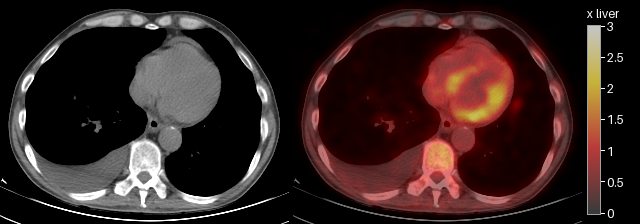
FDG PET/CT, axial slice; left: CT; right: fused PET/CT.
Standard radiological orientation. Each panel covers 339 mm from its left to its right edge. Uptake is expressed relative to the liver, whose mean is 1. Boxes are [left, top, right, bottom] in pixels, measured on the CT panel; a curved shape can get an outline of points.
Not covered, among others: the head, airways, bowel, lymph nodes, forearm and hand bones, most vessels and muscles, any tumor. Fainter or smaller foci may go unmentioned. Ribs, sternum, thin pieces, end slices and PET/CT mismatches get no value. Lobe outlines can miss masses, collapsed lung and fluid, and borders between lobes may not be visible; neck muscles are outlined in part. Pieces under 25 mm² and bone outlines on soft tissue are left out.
Thoracic level.
The lower lobe of the left lung is at [165, 92, 260, 194], about 0.2 x liver. Lower lobe of the right lung, [25, 70, 146, 164], about 0.2 x liver. Middle lobe of the right lung [41, 28, 164, 82]: about 0.2 x liver. The upper lobe of the left lung is at outline 201,29 214,30 227,40 238,59 250,71 255,91 238,93 219,103 224,91 223,70 210,52 185,32, about 0.2 x liver. Heart muscle, outline 205,58 214,61 222,72 222,93 218,104 206,118 197,123 185,124 174,116 196,115 211,103 217,87 215,69 209,64 201,64 169,83 162,94 160,84 176,69 191,61, up to 2.4 x liver. Left atrium at [159, 98, 173, 114]. The right atrium is at [127, 60, 159, 104], about 1.0 x liver. Left ventricle [163, 64, 216, 115]: about 1.2 x liver. The right ventricle is at [144, 40, 206, 83], about 0.9 x liver. Aorta, [159, 126, 181, 152], about 0.7 x liver. Left paraspinal muscles, [146, 192, 181, 208], about 0.5 x liver. Right paraspinal muscles: [106, 191, 139, 206]. Sternum: [149, 24, 156, 28]. Vertebrae (parts of two levels) [118, 141, 165, 198] and [140, 191, 146, 203]: about 1.4 x liver. The right ribs are at [41, 46, 57, 63] and [22, 75, 33, 91] and [19, 110, 24, 129] and [25, 146, 39, 171] and [71, 190, 106, 199]. Left ribs at [238, 53, 251, 69] and [257, 86, 266, 102] and [261, 119, 266, 139] and [244, 152, 259, 179] and [159, 170, 168, 187] and outline 174,188 194,197 216,196 215,199 210,202 193,202 174,194 176,192.